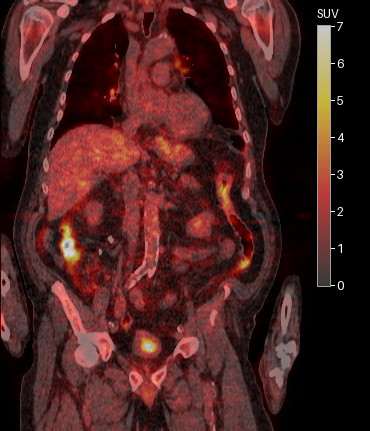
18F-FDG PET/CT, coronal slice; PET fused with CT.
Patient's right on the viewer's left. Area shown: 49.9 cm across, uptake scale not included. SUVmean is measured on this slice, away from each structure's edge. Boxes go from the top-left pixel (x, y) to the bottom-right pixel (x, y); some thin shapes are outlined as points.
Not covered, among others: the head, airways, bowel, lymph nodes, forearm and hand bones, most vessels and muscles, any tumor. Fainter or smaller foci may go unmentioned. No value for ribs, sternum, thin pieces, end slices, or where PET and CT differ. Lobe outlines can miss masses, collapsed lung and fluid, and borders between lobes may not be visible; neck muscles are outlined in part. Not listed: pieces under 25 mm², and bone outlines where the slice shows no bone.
The plane lies in the middle of the trunk.
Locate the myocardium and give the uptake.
Outline (175, 92) (194, 92) (203, 99) (207, 107) (208, 119) (203, 128) (196, 134) (177, 136) (169, 132) (162, 123) (160, 116) (174, 129) (190, 129) (196, 126) (202, 117) (200, 105) (193, 98) (189, 96) (169, 98); SUVmean 1.4.
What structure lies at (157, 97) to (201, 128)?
Left ventricle, SUVmean 1.6.
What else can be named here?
Right ribs: (102, 13) to (112, 23) and (82, 34) to (88, 42) and (73, 52) to (76, 61) and (65, 71) to (70, 81) and (60, 92) to (64, 104) and (57, 111) to (62, 121) and (48, 127) to (52, 140) and (43, 159) to (47, 170) and (42, 184) to (47, 192)
Right iliopsoas: (68, 287) to (107, 331) and (63, 360) to (83, 385); SUVmean 1.1
Left lower lobe: (232, 137) to (243, 149)
Left iliopsoas: (185, 289) to (225, 374); SUVmean 1.1
Pancreas: (180, 174) to (201, 190); SUVmean 1.5
Inferior vena cava: (121, 120) to (139, 258) and (127, 260) to (129, 263); SUVmean 1.6
Right hip bone around the acetabulum: outline (55, 281) (62, 283) (68, 299) (79, 315) (79, 321) (84, 331) (106, 332) (111, 339) (114, 351) (106, 361) (102, 359) (97, 348) (94, 349) (89, 344) (77, 342) (77, 335) (74, 333) (70, 320) (65, 314) (63, 304) (51, 289); SUVmean 2.1
Left kidney: (185, 210) to (213, 237); SUVmean 2.5
Left pubic bone: (152, 367) to (165, 389); SUVmean 2.4
Pulmonary artery: (150, 62) to (168, 83); SUVmean 1.8
Left external iliac or femoral artery: (177, 324) to (182, 331)
Right upper lobe: (68, 17) to (126, 89); SUVmean 0.6
Right humerus: (19, 4) to (52, 80); SUVmean 1.6
Right pubic bone: (129, 371) to (142, 391); SUVmean 2.3
Right gluteus minimus: (53, 298) to (64, 331); SUVmean 0.8
Right scapula: (56, 4) to (68, 16) and (24, 0) to (43, 6); SUVmean 1.7
Left ilium: (224, 285) to (229, 297)
Left scapula: (224, 0) to (236, 8); SUVmean 2.3
Left humerus: (241, 0) to (272, 61); SUVmean 1.6
Left upper lobe: (167, 9) to (237, 128); SUVmean 0.6 outside the focus
Left ribs: (183, 7) to (194, 16) and (206, 22) to (214, 31) and (219, 43) to (226, 53) and (228, 66) to (232, 74) and (232, 86) to (235, 98) and (235, 109) to (240, 121) and (243, 131) to (248, 141) and (246, 163) to (249, 175) and (243, 187) to (248, 196)
Right iliac vein: (110, 322) to (117, 333)
Right femur: (74, 343) to (98, 368); SUVmean 1.1
Left acetabulum and superior pubic ramus: (173, 335) to (198, 357); SUVmean 1.9
Right middle lobe: (65, 86) to (120, 115); SUVmean 0.8
Left adrenal gland: (171, 189) to (179, 194)
Right atrium: (126, 96) to (157, 125); SUVmean 1.4
Right iliac artery: outline (141, 266) (146, 268) (147, 271) (136, 280) (130, 288) (124, 291) (124, 283) (129, 278) (129, 275); SUVmean 1.8
Portal and splenic vein: (171, 172) to (177, 179)
Left external iliac or femoral vein: (174, 332) to (182, 338)
Right lower lobe: outline (72, 105) (93, 107) (112, 114) (111, 125) (82, 123) (81, 125) (71, 126) (51, 145) (53, 135) (63, 119) (65, 107) (71, 107); SUVmean 0.5
Right kidney: (83, 201) to (102, 226)
Right thyroid lobe: (137, 11) to (142, 18)
Stomach: (155, 142) to (194, 166); SUVmean 2.4; in or next to it: peak SUV 4.0 in this picture
Aorta: (143, 186) to (158, 269) and (138, 37) to (173, 81) and (141, 86) to (163, 106); SUVmean 1.9
Right external iliac artery: (108, 322) to (112, 325)
Liver: (47, 126) to (123, 220) and (129, 144) to (140, 164); SUVmean 2.3
Urinary bladder: (132, 337) to (160, 357); peak above SUV 7, the top of the scale
Left common iliac artery: (148, 268) to (154, 276)
Left hip bone: (210, 311) to (215, 323)
Right clavicle: (44, 0) to (76, 5)
On PET there is increased uptake at (141, 337) to (155, 351), in or next to the urinary bladder (peak above SUV 7, the top of the scale).
A focus of increased uptake lies at the edge of the left upper lobe, at (181, 69) to (186, 72); peak SUV 4.3 in this picture. Focal uptake in the chest, left of the midline, next to the left upper lobe, at (175, 62) to (179, 66): peak SUV 3.7 in this picture. A focus of increased uptake lies in the chest, right of the midline, next to the right middle lobe, at (112, 90) to (114, 93); peak SUV 3.6 in this picture.
There is increased uptake outside the named organs at (61, 225) to (79, 263), (220, 186) to (226, 201) and (240, 260) to (247, 267) (brightest of these: peak above SUV 7, the top of the scale).